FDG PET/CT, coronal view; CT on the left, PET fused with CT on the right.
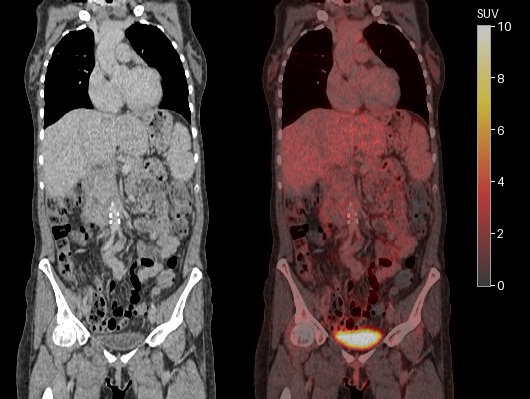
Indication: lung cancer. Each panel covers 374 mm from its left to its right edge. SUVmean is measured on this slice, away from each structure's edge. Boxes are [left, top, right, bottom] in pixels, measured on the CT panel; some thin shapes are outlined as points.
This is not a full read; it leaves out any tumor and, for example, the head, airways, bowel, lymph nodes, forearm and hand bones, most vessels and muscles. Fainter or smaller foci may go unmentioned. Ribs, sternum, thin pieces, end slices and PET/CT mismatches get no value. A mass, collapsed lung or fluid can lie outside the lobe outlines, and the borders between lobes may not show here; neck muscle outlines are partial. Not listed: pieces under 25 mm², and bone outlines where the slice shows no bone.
The plane lies in the middle of the trunk.
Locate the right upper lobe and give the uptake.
At [47, 28, 93, 66]; SUVmean about 0.4, well below the liver.
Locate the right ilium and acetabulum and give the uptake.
Outline 41,259 47,259 51,276 68,310 89,333 84,344 80,344 77,335 75,336 70,327 58,325 55,290 49,277 38,267; SUVmean about 1.4.
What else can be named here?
Right pubic bone: [104, 350, 115, 362]
Right femur: [52, 324, 75, 346] and [42, 388, 52, 398]; SUVmean about 0.8
Left gluteus medius: [191, 287, 201, 325]; SUVmean about 0.6
Left external iliac artery: [151, 302, 155, 310]
Inferior vena cava: [99, 221, 104, 229]
Spleen: [166, 122, 193, 179]; SUVmean about 1.9, similar to the liver
Right gluteus medius: [34, 279, 45, 329]; SUVmean about 0.6
Liver: [43, 109, 147, 196]; SUVmean about 2.1
Left lower lobe: outline 173,103 181,103 182,105 186,105 187,103 190,112 190,123 178,111 158,108 160,105 172,105
Left thyroid lobe: [112, 0, 118, 6]
Right common iliac artery: [102, 229, 114, 250]
Left clavicle: [134, 6, 142, 16]
Right external iliac vein: [82, 303, 87, 316]
Right clavicle: [79, 9, 89, 20]
Stomach: [142, 111, 171, 149]; SUVmean about 1.7, below the liver
Myocardium: outline 135,66 147,66 155,69 159,75 159,83 162,88 159,102 145,110 132,110 124,102 122,96 121,86 136,105 150,103 156,95 156,84 153,75 147,70 130,70; SUVmean about 1.3, below the liver
Portal and splenic vein: [121, 163, 129, 173]
Left iliopsoas: outline 187,277 187,284 178,301 174,303 169,316 160,321 156,314 157,303 162,302 174,292 and [165, 341, 184, 361]; SUVmean about 0.7
Right ribs: [76, 24, 84, 29] and [62, 30, 68, 35] and [49, 47, 53, 53] and [44, 60, 47, 66] and [40, 75, 43, 81] and [40, 90, 42, 96] and [40, 109, 42, 117] and [40, 129, 42, 138] and [38, 155, 42, 164] and [40, 182, 42, 186]
Right atrium: [87, 67, 119, 111]; SUVmean about 1.5, below the liver
Left gluteus minimus: [184, 290, 194, 327]; SUVmean about 0.6
Right lower lobe: [43, 96, 92, 126]; SUVmean about 0.4, well below the liver
Left hip bone: [121, 350, 134, 362]
Right thyroid lobe: [100, 0, 105, 6]
Left ribs: [140, 21, 148, 23] and [158, 26, 162, 29] and [172, 41, 176, 48] and [179, 54, 183, 61] and [185, 71, 188, 76] and [189, 86, 190, 93] and [189, 103, 192, 111] and [191, 127, 195, 136] and [194, 154, 197, 160] and [194, 184, 198, 190]
Left upper lobe: [126, 22, 188, 104]; SUVmean about 0.4, well below the liver
Left ventricle: [120, 71, 155, 104]; SUVmean about 1.5, below the liver
Right iliac artery: [83, 296, 86, 302]
Left external iliac or femoral vein: [147, 307, 155, 321]
Left common iliac artery: [118, 229, 121, 235]
Right middle lobe: [44, 66, 93, 102]; SUVmean about 0.4, well below the liver
Pulmonary artery: [115, 43, 129, 61]; SUVmean about 1.5, below the liver
Aorta: [97, 28, 124, 83] and [109, 200, 119, 228]; SUVmean about 1.6, below the liver
Urinary bladder: [97, 333, 143, 349]; peak over SUV 10, where the scale ends
Pancreas: [91, 170, 115, 198] and [128, 157, 142, 171]; SUVmean about 1.8, similar to the liver
Right iliopsoas: outline 55,275 69,290 79,294 80,312 78,316 74,316 71,312 68,303 55,282 and [55, 350, 67, 364]; SUVmean about 0.8
Left ilium, acetabulum and superior pubic ramus: outline 194,266 201,274 186,294 181,309 181,321 176,327 171,327 167,330 162,342 156,346 151,346 146,342 149,333 170,319 175,305 188,284; SUVmean about 1.4
Right gluteus minimus: [43, 275, 54, 323]; SUVmean about 0.6